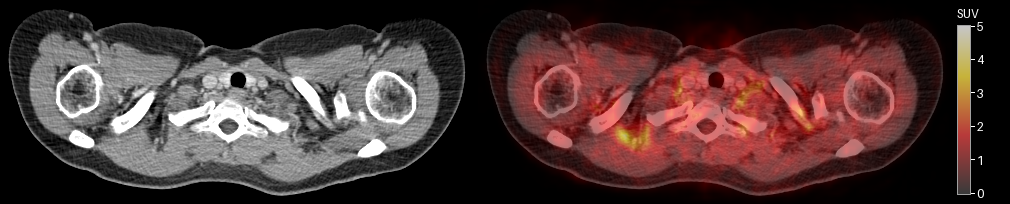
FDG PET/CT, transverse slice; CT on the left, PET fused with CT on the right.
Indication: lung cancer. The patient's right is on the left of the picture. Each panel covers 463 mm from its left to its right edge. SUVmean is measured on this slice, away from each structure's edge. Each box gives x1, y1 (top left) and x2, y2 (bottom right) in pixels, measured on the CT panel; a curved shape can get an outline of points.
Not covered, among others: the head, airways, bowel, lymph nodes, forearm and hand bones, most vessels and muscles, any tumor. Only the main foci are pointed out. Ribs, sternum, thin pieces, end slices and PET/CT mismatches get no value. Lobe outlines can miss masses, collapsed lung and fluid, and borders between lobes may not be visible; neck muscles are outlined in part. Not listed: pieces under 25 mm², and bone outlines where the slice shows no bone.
The slice passes through the thoracic inlet.
On this slice:
- Left thyroid lobe: x1=235 y1=67 x2=255 y2=87
- Right thyroid lobe: x1=219 y1=67 x2=234 y2=87
- Left deep back muscles: x1=232 y1=136 x2=265 y2=161; SUVmean about 1.5
- Right deep back muscles: x1=192 y1=134 x2=221 y2=158; SUVmean about 1.2
- Left clavicle: outline 294,77 302,79 315,92 323,114 319,113 297,88 292,80
- Right clavicle: outline 150,92 153,92 152,99 140,118 131,126 115,131 110,124 112,119 131,110; SUVmean about 1.7
- Left humerus: x1=366 y1=71 x2=415 y2=123; SUVmean about 0.9
- Right humerus: x1=56 y1=64 x2=101 y2=117; SUVmean about 0.9
- Left scapula: x1=335 y1=95 x2=367 y2=122 and x1=359 y1=139 x2=385 y2=156; SUVmean about 1.3
- Right scapula: x1=69 y1=130 x2=93 y2=147; SUVmean about 1.3
- Vertebra: x1=191 y1=104 x2=267 y2=141; SUVmean about 1.7
- Right rib: outline 211,102 211,109 207,113 194,116 185,123 175,124 169,118 169,116 176,116 183,111 195,111
- Left rib: outline 249,111 275,119 282,124 287,124 287,126 285,129 276,131 269,129 266,124 252,118 249,115